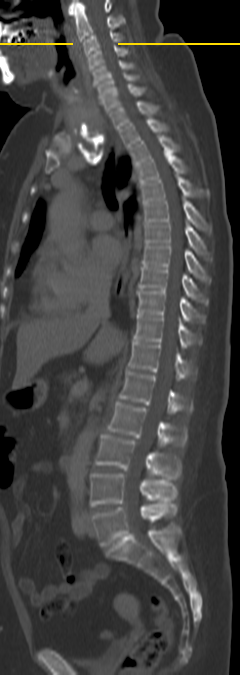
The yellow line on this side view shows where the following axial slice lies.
The line crosses the C3 vertebral body.
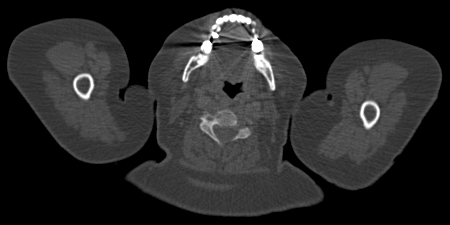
CT, axial slice, bone window.
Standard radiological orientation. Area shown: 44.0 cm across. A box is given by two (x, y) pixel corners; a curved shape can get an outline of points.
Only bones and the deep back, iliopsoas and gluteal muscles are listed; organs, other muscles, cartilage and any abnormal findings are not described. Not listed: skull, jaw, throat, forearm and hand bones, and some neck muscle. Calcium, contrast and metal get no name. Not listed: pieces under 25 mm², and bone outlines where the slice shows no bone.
C3 vertebra: (199, 109)-(237, 145) and (233, 128)-(251, 139). Left humerus at (360, 99)-(379, 129). Right humerus at (73, 72)-(93, 100).